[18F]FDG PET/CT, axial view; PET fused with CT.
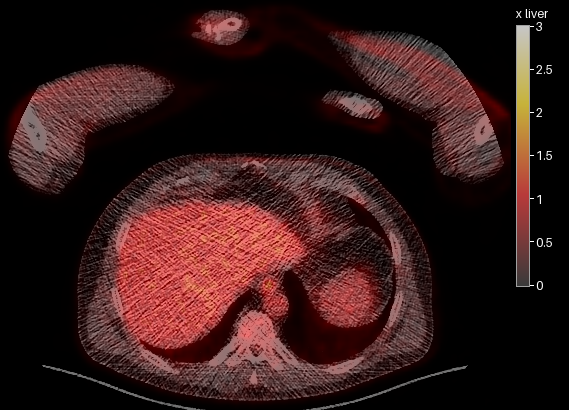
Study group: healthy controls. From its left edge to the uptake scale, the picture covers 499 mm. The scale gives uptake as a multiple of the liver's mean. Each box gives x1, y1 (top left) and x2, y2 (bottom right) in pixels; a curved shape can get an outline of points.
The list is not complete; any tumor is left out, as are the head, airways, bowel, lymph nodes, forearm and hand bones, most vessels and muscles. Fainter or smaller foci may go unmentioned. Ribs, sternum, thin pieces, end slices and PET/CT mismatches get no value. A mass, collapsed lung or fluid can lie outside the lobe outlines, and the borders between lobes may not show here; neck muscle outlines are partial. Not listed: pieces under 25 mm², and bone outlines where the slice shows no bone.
Lower chest and upper abdomen.
Liver x1=120 y1=198 x2=293 y2=345: mean uptake on this slice 1.1 times the whole liver's mean. Left lower lobe x1=283 y1=267 x2=394 y2=363 and x1=378 y1=234 x2=389 y2=248: mean uptake 0.3 times the liver's. Right lower lobe, outline 249,289 250,297 234,316 224,343 207,360 171,360 145,345 174,349 196,341 212,329 241,293, mean uptake 0.4 times the liver's. The left upper lobe is at x1=349 y1=198 x2=382 y2=234. The spleen is at x1=324 y1=275 x2=366 y2=319, mean uptake 0.8 times the liver's. Aorta x1=264 y1=292 x2=290 y2=317: mean uptake 0.9 times the liver's. The inferior vena cava is at x1=234 y1=273 x2=251 y2=289. Left deep back muscles x1=259 y1=364 x2=312 y2=387: mean uptake 0.3 times the liver's. Right deep back muscles, x1=200 y1=362 x2=250 y2=386, mean uptake 0.2 times the liver's. Left humerus x1=474 y1=115 x2=492 y2=145: mean uptake 0.4 times the liver's. Right humerus, x1=21 y1=105 x2=46 y2=151, mean uptake 0.1 times the liver's. Vertebrae (parts of two levels), x1=227 y1=312 x2=281 y2=369 and x1=251 y1=373 x2=256 y2=381, mean uptake 0.8 times the liver's. Right ribs: x1=116 y1=222 x2=129 y2=247 and x1=111 y1=287 x2=121 y2=314 and x1=208 y1=338 x2=236 y2=365 and x1=140 y1=350 x2=170 y2=371. Left ribs at x1=390 y1=231 x2=399 y2=260 and x1=390 y1=291 x2=401 y2=323 and x1=274 y1=339 x2=299 y2=365 and x1=327 y1=358 x2=363 y2=372.